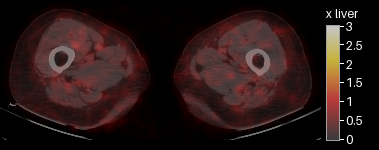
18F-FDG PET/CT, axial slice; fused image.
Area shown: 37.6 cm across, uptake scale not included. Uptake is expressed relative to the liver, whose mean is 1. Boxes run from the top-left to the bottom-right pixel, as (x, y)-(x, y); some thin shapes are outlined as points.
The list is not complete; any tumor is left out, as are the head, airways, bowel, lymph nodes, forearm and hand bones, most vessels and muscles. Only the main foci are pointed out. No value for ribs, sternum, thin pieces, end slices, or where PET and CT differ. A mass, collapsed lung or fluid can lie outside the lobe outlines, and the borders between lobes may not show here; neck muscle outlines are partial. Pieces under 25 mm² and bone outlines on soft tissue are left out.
Level of the upper thighs, below the pelvic bones.
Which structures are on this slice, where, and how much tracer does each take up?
Left gluteus maximus (244, 85)-(269, 105): mean uptake 0.4 times the liver's. The right gluteus maximus is at (48, 83)-(81, 105), mean uptake 0.3 times the liver's. Left femur (246, 49)-(269, 74): mean uptake 0.2 times the liver's. The right femur is at (49, 46)-(74, 72), mean uptake 0.1 times the liver's.